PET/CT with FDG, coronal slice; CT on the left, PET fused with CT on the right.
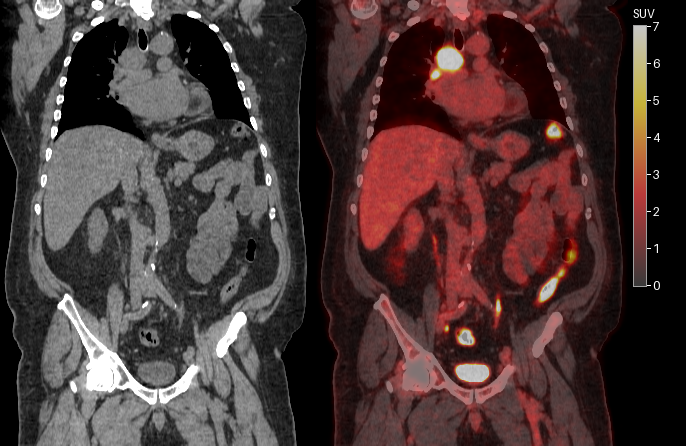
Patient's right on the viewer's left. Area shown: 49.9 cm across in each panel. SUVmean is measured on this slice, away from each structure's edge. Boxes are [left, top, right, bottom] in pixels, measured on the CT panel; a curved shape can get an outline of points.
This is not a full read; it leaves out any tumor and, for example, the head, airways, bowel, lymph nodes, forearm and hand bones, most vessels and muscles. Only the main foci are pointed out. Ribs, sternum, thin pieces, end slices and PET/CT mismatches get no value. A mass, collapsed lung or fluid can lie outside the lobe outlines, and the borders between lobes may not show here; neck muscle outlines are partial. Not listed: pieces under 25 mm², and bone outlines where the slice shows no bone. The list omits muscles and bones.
The plane lies in the middle of the trunk.
The urinary bladder is at [137, 362, 174, 386], peak above SUV 7, the top of the scale. The right kidney is at [87, 208, 107, 253], SUVmean 2.2, similar to the liver. Liver, [43, 126, 131, 249] and [136, 145, 145, 160], SUVmean 2.3. The left lower lobe is at outline 216,115 245,115 246,117 248,117 251,127 245,121 238,120 237,118 222,118 221,116. The right lower lobe is at [56, 105, 142, 137], SUVmean 0.7, well below the liver. The right middle lobe is at [62, 89, 118, 109], SUVmean 0.6, well below the liver. Left upper lobe [171, 14, 248, 116]: SUVmean 0.5, well below the liver. Right upper lobe [63, 19, 126, 95]: SUVmean 0.6, well below the liver. Pancreas, [174, 161, 194, 181], SUVmean 1.5, below the liver. The stomach is at [157, 131, 213, 160], SUVmean 1.5, below the liver. Myocardium, [183, 84, 207, 116], SUVmean 1.2, below the liver. Left atrium [130, 77, 186, 120]: SUVmean 1.9, below the liver. Left ventricle: [186, 98, 188, 106]. Aorta, [141, 168, 168, 247] and [150, 35, 172, 53] and [147, 257, 154, 270], SUVmean 1.8, below the liver. The left iliac artery is at outline 152,273 167,290 179,312 158,295 157,290 150,281 149,276, SUVmean 1.6, below the liver. Left external iliac artery at [187, 346, 193, 354]. Right iliac artery, [124, 303, 149, 317], SUVmean 1.7, below the liver. Left common iliac vein: [143, 280, 156, 296]. Left external iliac vein, [183, 352, 193, 365], SUVmean 1.7, below the liver. Right iliac vein, [130, 282, 142, 309] and [119, 318, 128, 333], SUVmean 1.6, below the liver. Inferior vena cava [130, 215, 145, 279] and [120, 136, 140, 195] and [145, 121, 150, 123]: SUVmean 1.8, below the liver. The portal and splenic vein is at [174, 178, 181, 184]. The pulmonary artery is at [119, 70, 149, 86] and [157, 58, 171, 71], SUVmean 1.9, below the liver.
Increased uptake in the chest, near the midline, next to the pulmonary artery and the right upper lobe covers [113, 44, 147, 79] (peak above SUV 7, the top of the scale). A focus of increased uptake lies in the lower chest or upper abdomen, left of the midline, at [230, 122, 244, 137]; peak above SUV 7, the top of the scale.
There is also increased uptake at [223, 269, 247, 302], [141, 329, 157, 344], [180, 299, 184, 314], [252, 252, 258, 261] and [129, 325, 131, 331] (brightest of these: peak above SUV 7, the top of the scale), outside the named organs.